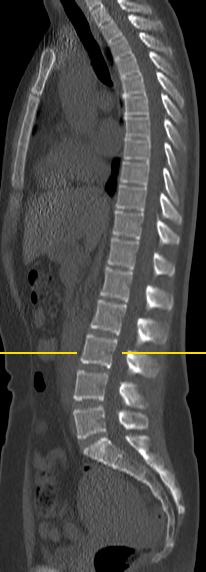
The yellow line on this side view shows where the following axial slice lies.
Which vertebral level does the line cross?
The line runs through the body of L3.
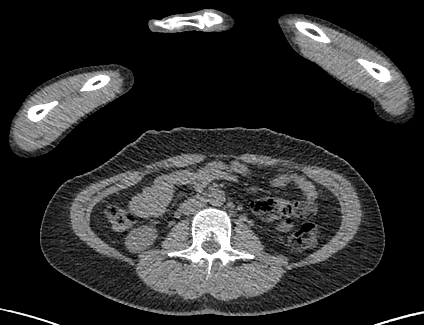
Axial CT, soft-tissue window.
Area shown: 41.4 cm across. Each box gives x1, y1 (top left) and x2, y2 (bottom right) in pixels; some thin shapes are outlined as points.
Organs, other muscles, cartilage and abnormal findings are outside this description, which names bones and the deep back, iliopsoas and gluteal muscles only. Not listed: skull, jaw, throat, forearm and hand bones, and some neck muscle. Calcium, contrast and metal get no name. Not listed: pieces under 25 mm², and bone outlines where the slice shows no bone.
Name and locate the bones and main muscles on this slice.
| Structure | Location |
|---|---|
| L3 | outline 204,209 217,209 228,215 231,223 229,246 242,254 252,255 251,259 236,257 224,262 220,257 213,257 209,271 206,257 193,260 191,257 170,256 170,252 192,246 193,218 |
| left paraspinal muscles | x1=213 y1=260 x2=277 y2=299 |
| right paraspinal muscles | x1=141 y1=260 x2=204 y2=296 |
| left psoas muscle | x1=233 y1=218 x2=260 y2=251 |
| right psoas muscle | x1=164 y1=220 x2=188 y2=248 |